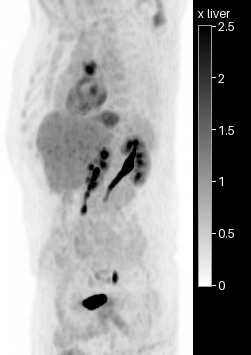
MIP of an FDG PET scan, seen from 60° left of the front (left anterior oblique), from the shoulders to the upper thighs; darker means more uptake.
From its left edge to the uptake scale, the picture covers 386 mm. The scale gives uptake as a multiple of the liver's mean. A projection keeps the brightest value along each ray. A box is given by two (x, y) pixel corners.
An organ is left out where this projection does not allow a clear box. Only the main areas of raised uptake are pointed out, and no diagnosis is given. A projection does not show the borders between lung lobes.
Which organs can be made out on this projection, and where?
[{"structure": "heart", "location": "(49, 64)-(108, 118)", "uptake": "peak uptake 2.1 times the liver's mean"}, {"structure": "liver", "location": "(34, 107)-(115, 200)", "uptake": "projected value about 1.1 x the liver's mean"}, {"structure": "spleen", "location": "(115, 108)-(156, 160)", "uptake": "projected value about 0.8 x the liver's mean"}, {"structure": "left kidney", "location": "(116, 134)-(152, 193)", "uptake": "peak above 2.5 times the liver's mean, the top of the scale"}, {"structure": "right kidney", "location": "(82, 145)-(115, 198)", "uptake": "peak above 2.5 times the liver's mean, the top of the scale"}, {"structure": "urinary bladder", "location": "(75, 292)-(113, 310)", "uptake": "peak above 2.5 times the liver's mean, the top of the scale"}]
A focus of increased uptake lies in the chest, right of the midline, at (83, 59)-(97, 76); peak above 2.5 times the liver's mean, the top of the scale. A focus of increased uptake lies at the level of the lower neck or upper chest, 17 cm left of the midline, at (153, 14)-(160, 25); peak uptake 1.5 times the liver's mean.
Further areas of uptake project over the abdomen or pelvis at (111, 272)-(117, 283) and (80, 204)-(87, 213); highest among them: peak above 2.5 times the liver's mean, the top of the scale.